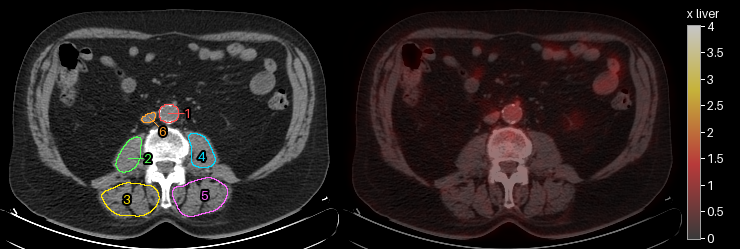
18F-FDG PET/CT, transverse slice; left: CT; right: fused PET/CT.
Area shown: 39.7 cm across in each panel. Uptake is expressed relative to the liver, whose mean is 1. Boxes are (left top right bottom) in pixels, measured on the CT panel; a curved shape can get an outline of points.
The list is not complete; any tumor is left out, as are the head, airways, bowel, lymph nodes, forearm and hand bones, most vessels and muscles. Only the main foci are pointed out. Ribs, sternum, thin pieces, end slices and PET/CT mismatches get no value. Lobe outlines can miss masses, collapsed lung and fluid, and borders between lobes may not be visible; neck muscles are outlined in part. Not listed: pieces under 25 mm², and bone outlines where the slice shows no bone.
Abdominal level.
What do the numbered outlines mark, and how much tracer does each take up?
1: aorta, mean uptake 0.8 times the liver's
2: right psoas, mean uptake 0.3 times the liver's
3: right deep back muscles, mean uptake 0.2 times the liver's
4: left psoas, mean uptake 0.2 times the liver's
5: left deep back muscles, mean uptake 0.2 times the liver's
6: inferior vena cava
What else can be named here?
Vertebrae (parts of two levels): (145 127 187 183) and (152 172 179 207); mean uptake 0.7 times the liver's